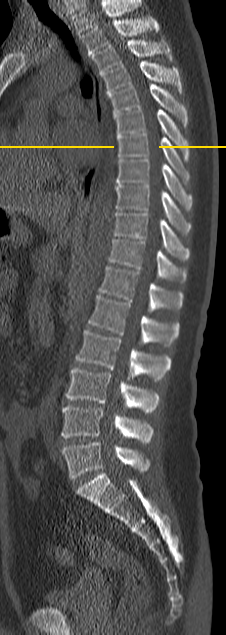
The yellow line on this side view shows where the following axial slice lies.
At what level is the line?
The slice is at T7.
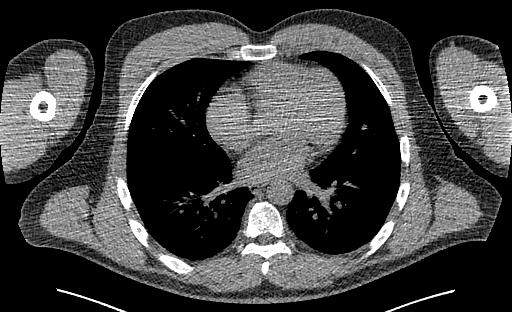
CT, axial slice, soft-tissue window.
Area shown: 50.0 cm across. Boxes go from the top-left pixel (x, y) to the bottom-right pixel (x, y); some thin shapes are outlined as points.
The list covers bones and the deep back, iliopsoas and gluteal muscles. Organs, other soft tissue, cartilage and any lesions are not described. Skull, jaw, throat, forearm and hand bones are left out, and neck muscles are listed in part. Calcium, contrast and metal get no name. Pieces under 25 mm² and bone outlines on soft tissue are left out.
Part of T6: (261, 262) to (268, 273). The T7 vertebra is at (246, 202) to (282, 237) and (243, 244) to (290, 258). The left 4th rib is at (365, 67) to (390, 101). Left 5th rib at (400, 136) to (408, 163). Left 6th rib: (398, 184) to (408, 209). Left 7th rib: (368, 222) to (393, 253). Right 4th rib: outline (154, 73) (156, 73) (139, 97) (130, 121) (126, 126) (127, 111) (131, 106) (135, 93) (146, 81) (147, 77). The right 5th rib is at (118, 179) to (130, 207). Right 6th rib: (131, 221) to (146, 244). Right 7th rib: (160, 256) to (191, 272). The sternum is at (241, 45) to (275, 59). Left humerus: (469, 85) to (496, 111). The right humerus is at (30, 91) to (55, 121). Left deep back muscles at (272, 256) to (320, 280). Right deep back muscles at (214, 254) to (260, 281).